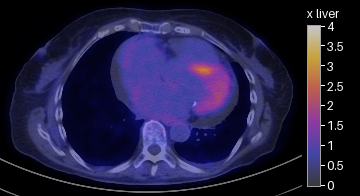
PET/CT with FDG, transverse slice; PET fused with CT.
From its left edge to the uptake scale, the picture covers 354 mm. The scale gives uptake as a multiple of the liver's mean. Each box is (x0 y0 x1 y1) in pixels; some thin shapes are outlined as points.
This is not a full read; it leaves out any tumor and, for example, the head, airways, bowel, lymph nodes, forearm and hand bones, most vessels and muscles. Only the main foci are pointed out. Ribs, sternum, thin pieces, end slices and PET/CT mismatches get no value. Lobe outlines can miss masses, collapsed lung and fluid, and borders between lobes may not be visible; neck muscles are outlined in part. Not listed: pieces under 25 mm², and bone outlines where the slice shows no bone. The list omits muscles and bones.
Thoracic level.
| Structure | Location | Uptake |
|---|---|---|
| lower lobe of the left lung | (175 102 248 164) | about 0.4 x liver |
| lower lobe of the right lung | (62 86 142 165) | about 0.3 x liver |
| middle lobe of the right lung | (64 32 133 90) | about 0.2 x liver |
| upper lobe of the left lung | (233 63 248 101) | - |
| heart muscle | outline 195,63 214,64 225,73 229,84 229,99 223,110 217,113 199,113 195,110 196,105 207,106 213,103 220,91 220,82 215,74 192,73 183,68 186,64 | about 1.8 x liver |
| left atrium | (134 85 192 117) | about 0.9 x liver |
| right atrium | (114 40 162 94) | about 0.9 x liver |
| left ventricle | (174 69 219 105) | about 1.0 x liver |
| right ventricle | (168 38 216 64) | about 0.8 x liver |
| aorta | (170 120 189 141) | about 0.8 x liver |